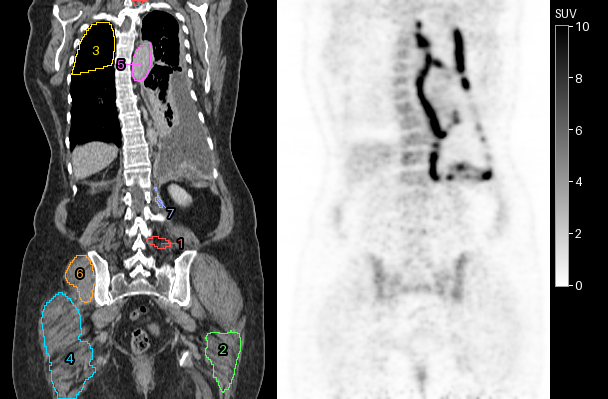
18F-FDG PET/CT, coronal reformat; left: CT; right: PET, darker meaning more uptake.
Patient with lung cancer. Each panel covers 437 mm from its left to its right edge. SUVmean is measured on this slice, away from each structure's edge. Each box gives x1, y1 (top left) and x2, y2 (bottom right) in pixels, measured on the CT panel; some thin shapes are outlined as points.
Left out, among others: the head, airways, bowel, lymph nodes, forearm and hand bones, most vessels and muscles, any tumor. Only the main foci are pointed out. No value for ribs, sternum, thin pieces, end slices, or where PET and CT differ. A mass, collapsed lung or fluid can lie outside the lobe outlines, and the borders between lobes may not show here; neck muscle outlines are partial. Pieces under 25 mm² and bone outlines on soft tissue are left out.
The plane lies in the back part of the trunk.
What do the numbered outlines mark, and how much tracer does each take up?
1: left paraspinal muscles, mean SUV 0.4
2: left gluteus maximus, mean SUV 0.8
3: upper lobe of the right lung, mean SUV 0.6
4: right gluteus maximus, mean SUV 0.8
5: aorta, mean SUV 2.1
6: right gluteus medius, mean SUV 1.0
7: left psoas muscle
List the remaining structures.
Left kidney: x1=168 y1=184 x2=191 y2=205
Liver: x1=72 y1=142 x2=117 y2=179; mean SUV 2.1
Lower lobe of the left lung: x1=149 y1=69 x2=168 y2=102 and x1=165 y1=103 x2=171 y2=119
Lower lobe of the right lung: x1=69 y1=64 x2=120 y2=149; mean SUV 0.8
Upper lobe of the left lung: x1=144 y1=11 x2=176 y2=72; mean SUV 1.3
Spleen: x1=185 y1=172 x2=189 y2=177
Right paraspinal muscles: x1=103 y1=223 x2=130 y2=263 and x1=105 y1=0 x2=121 y2=14; mean SUV 1.1
Left gluteus medius: x1=192 y1=255 x2=239 y2=327 and x1=193 y1=305 x2=204 y2=317; mean SUV 0.9
Left iliac bone: x1=170 y1=249 x2=195 y2=304; mean SUV 3.4
Left ischium: x1=180 y1=352 x2=187 y2=364
Right iliac bone: x1=88 y1=251 x2=108 y2=304; mean SUV 3.3
Sacrum: x1=108 y1=264 x2=173 y2=302 and x1=129 y1=264 x2=150 y2=276; mean SUV 2.8
Left scapula: outline 204,2 205,2 206,4 206,10 204,13 204,21 205,22 205,25 206,26 206,31 204,32 204,38 206,41 206,57 207,58 207,63 208,64 208,74 209,75 209,87 207,91 205,91 205,79 206,78 206,75 207,74 207,69 208,68 208,64 205,59 205,41 204,40 204,24 202,21 202,19 200,18 200,15 199,13 197,12 196,10 194,10 193,8 191,8 190,6 201,6 202,4 204,3; mean SUV 1.5
Right scapula: outline 54,6 57,7 57,14 62,21 73,19 81,11 81,14 76,20 64,26 64,40 57,54 57,68 55,68 55,56 62,44 64,32 61,22 54,16
Vertebrae (parts of 17 levels): x1=124 y1=0 x2=131 y2=6 and x1=118 y1=4 x2=148 y2=16 and x1=109 y1=15 x2=123 y2=25 and x1=128 y1=17 x2=135 y2=35 and x1=116 y1=34 x2=134 y2=48 and x1=115 y1=47 x2=132 y2=61 and x1=115 y1=60 x2=129 y2=72 and x1=115 y1=75 x2=131 y2=87 and x1=116 y1=86 x2=134 y2=102 and x1=116 y1=99 x2=138 y2=115 and x1=121 y1=114 x2=142 y2=132 and x1=122 y1=131 x2=146 y2=149 and x1=122 y1=148 x2=150 y2=168 and x1=123 y1=169 x2=150 y2=186 and x1=145 y1=191 x2=150 y2=201 and x1=121 y1=193 x2=129 y2=205 and x1=144 y1=206 x2=164 y2=220 and x1=124 y1=208 x2=129 y2=218 and x1=130 y1=217 x2=146 y2=237 and x1=149 y1=230 x2=151 y2=235 and x1=132 y1=234 x2=144 y2=248 and x1=127 y1=249 x2=150 y2=267; mean SUV 3.3 outside the focus
Right ribs: x1=93 y1=13 x2=112 y2=20 and x1=80 y1=24 x2=87 y2=31 and x1=115 y1=28 x2=118 y2=36 and x1=74 y1=39 x2=78 y2=48 and x1=69 y1=56 x2=73 y2=65 and x1=67 y1=75 x2=70 y2=83 and x1=67 y1=94 x2=71 y2=102 and x1=67 y1=112 x2=69 y2=123 and x1=65 y1=139 x2=68 y2=147 and x1=68 y1=163 x2=70 y2=173 and x1=73 y1=185 x2=76 y2=194
Left ribs: x1=152 y1=4 x2=168 y2=8 and x1=176 y1=13 x2=184 y2=21 and x1=137 y1=19 x2=139 y2=23 and x1=183 y1=26 x2=187 y2=33 and x1=185 y1=39 x2=188 y2=48 and x1=185 y1=54 x2=190 y2=63 and x1=188 y1=69 x2=192 y2=78 and x1=191 y1=92 x2=196 y2=100 and x1=199 y1=112 x2=203 y2=123 and x1=207 y1=139 x2=212 y2=149 and x1=213 y1=169 x2=217 y2=177
Increased uptake in the chest, left of the midline, next to the upper lobe of the left lung and the lower lobe of the left lung covers x1=135 y1=19 x2=184 y2=181 (peak above the display maximum of SUV 10). Increased uptake in the chest, left of the midline, next to the upper lobe of the left lung covers x1=173 y1=26 x2=193 y2=93 (peak above the display maximum of SUV 10). Focal uptake in the spine, at x1=121 y1=103 x2=133 y2=111: SUV up to 4.7 here. There is a focus of increased uptake in the lower chest or upper abdomen, left of the midline (SUV up to 4.4 here), at x1=200 y1=126 x2=203 y2=128. A focus of increased uptake lies at the edge of the lower lobe of the left lung, at x1=163 y1=73 x2=173 y2=78; SUV up to 3.8 here. Focal uptake in the chest, near the midline, next to the spine, at x1=126 y1=114 x2=131 y2=117: SUV up to 3.7 here. Uptake next to a vertebra can come from degenerative change or muscle, though infection, inflammation or a tumor can look alike.
There is also increased uptake at x1=184 y1=169 x2=215 y2=181 and x1=168 y1=163 x2=194 y2=181 (highest among them: peak above the display maximum of SUV 10).